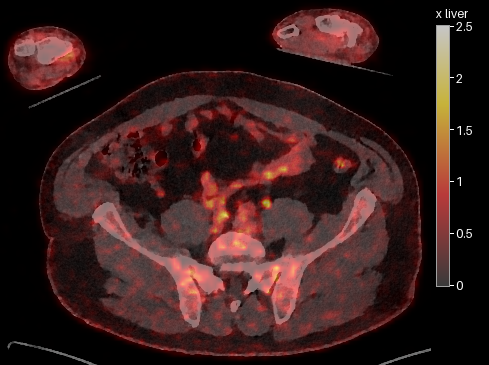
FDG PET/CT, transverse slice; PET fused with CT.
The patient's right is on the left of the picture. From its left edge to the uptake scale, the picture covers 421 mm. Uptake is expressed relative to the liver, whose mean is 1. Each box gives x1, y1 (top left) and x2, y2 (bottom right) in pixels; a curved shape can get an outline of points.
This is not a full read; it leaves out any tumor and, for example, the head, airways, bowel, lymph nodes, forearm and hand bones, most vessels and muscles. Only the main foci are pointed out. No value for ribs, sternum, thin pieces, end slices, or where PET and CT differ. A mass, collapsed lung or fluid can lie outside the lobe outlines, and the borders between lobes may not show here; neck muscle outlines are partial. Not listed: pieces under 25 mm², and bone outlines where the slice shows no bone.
The slice passes through the pelvis.
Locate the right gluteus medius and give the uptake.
At x1=93 y1=229 x2=176 y2=302; mean uptake 0.2 times the liver's.
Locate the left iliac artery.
At x1=239 y1=203 x2=256 y2=214.
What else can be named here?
Vertebra: x1=208 y1=232 x2=263 y2=256; mean uptake 0.8 times the liver's
Right gluteus maximus: x1=103 y1=280 x2=179 y2=331; mean uptake 0.2 times the liver's
Left gluteus maximus: x1=290 y1=273 x2=378 y2=334; mean uptake 0.2 times the liver's
Right iliac artery: x1=208 y1=198 x2=224 y2=215
Left iliac vein: x1=234 y1=213 x2=256 y2=234; mean uptake 0.9 times the liver's
Left iliopsoas: x1=262 y1=190 x2=353 y2=252; mean uptake 0.2 times the liver's
Right iliac vein: x1=210 y1=215 x2=222 y2=232
Left gluteus medius: outline 377,210 381,213 386,235 378,260 331,280 318,291 303,292 303,280 311,266 327,253 355,240; mean uptake 0.2 times the liver's
Right deep back muscles: x1=203 y1=295 x2=229 y2=332; mean uptake 0.3 times the liver's
Right iliopsoas: x1=122 y1=201 x2=207 y2=254; mean uptake 0.2 times the liver's
Sacrum: x1=183 y1=258 x2=288 y2=294 and x1=231 y1=300 x2=240 y2=310; mean uptake 0.7 times the liver's
Right ilium: outline 106,202 113,203 125,230 141,246 161,257 182,257 182,268 199,292 199,322 196,327 192,327 181,313 177,286 168,269 112,236 94,221 95,208; mean uptake 0.6 times the liver's
Left deep back muscles: x1=240 y1=297 x2=270 y2=332; mean uptake 0.3 times the liver's
Left ilium: outline 363,189 374,195 374,210 345,241 306,265 293,311 288,319 278,323 272,294 289,265 290,257 302,257 316,251 339,234 352,213 358,192; mean uptake 0.7 times the liver's